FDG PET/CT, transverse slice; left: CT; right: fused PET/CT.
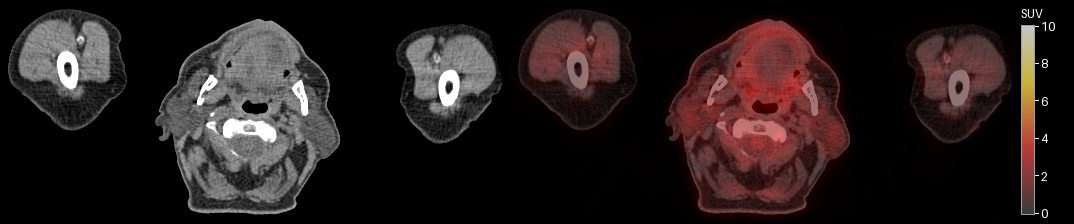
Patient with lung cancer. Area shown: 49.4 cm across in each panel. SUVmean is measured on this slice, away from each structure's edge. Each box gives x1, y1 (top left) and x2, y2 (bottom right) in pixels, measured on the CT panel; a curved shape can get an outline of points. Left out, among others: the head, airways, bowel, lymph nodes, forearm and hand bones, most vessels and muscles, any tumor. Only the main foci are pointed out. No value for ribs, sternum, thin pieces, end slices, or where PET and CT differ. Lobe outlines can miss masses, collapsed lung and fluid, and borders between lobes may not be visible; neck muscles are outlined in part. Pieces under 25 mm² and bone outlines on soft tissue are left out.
Level of the upper cervical spine.
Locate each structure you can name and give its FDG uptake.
Left humerus, x1=439 y1=69 x2=458 y2=106, SUVmean 0.7. Right humerus, x1=57 y1=50 x2=77 y2=89, SUVmean 0.8. Cervical vertebrae (parts of two levels), x1=223 y1=119 x2=237 y2=137 and x1=237 y1=121 x2=268 y2=138 and x1=206 y1=122 x2=214 y2=130 and x1=271 y1=128 x2=274 y2=140, SUVmean 2.3.
There is a focus of increased uptake at the level of the upper neck, near the midline, in front of the spine (peak SUV 3.8 in this picture), at x1=236 y1=85 x2=248 y2=95.